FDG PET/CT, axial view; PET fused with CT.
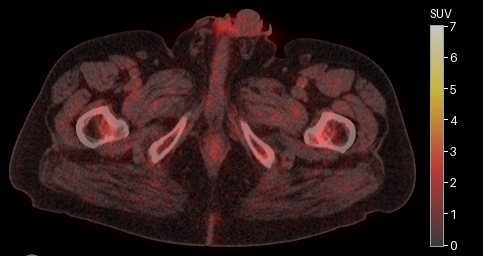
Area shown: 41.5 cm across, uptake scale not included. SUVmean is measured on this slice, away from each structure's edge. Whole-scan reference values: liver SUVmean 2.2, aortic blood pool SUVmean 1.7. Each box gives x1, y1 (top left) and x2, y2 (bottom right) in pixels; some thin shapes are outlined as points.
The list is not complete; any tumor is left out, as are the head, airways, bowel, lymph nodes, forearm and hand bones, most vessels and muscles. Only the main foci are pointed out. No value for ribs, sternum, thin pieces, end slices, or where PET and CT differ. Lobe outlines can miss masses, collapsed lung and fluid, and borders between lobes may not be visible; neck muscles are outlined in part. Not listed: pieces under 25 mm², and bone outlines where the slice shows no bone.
The slice passes through the pelvis.
Left gluteus maximus, x1=245 y1=164 x2=376 y2=219, SUVmean 0.6. Right gluteus maximus, x1=46 y1=160 x2=184 y2=213, SUVmean 0.5. Left inferior pubic (ischiopubic) ramus and ischium, outline 241,120 274,152 271,167 262,164 247,144 241,130, SUVmean 1.6. Right inferior pubic (ischiopubic) ramus and ischium outline 187,112 188,118 177,141 159,161 153,162 149,153 152,143 168,134: SUVmean 1.3. Left femur, x1=304 y1=112 x2=355 y2=152, SUVmean 1.4. Right femur x1=76 y1=106 x2=127 y2=148: SUVmean 1.2.